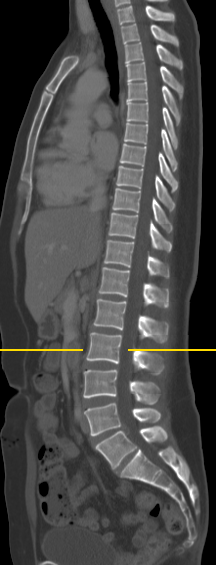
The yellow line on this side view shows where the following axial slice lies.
Level: L3.
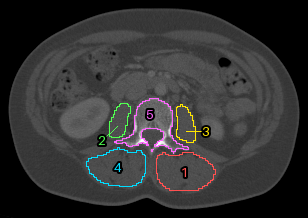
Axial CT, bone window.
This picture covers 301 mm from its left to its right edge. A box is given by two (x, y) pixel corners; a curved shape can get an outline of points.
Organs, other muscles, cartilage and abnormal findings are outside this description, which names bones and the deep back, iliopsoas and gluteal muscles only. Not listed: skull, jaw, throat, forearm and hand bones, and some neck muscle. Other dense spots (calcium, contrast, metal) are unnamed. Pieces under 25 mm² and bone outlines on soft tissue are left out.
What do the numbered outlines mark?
1: left deep back muscles
2: right psoas
3: left psoas
4: right deep back muscles
5: L3 vertebra